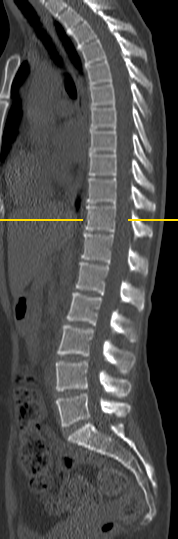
The yellow line on this side view shows where the following axial slice lies.
Level: T11.
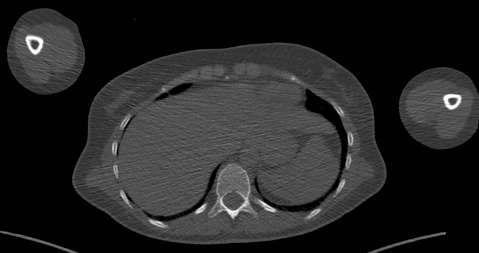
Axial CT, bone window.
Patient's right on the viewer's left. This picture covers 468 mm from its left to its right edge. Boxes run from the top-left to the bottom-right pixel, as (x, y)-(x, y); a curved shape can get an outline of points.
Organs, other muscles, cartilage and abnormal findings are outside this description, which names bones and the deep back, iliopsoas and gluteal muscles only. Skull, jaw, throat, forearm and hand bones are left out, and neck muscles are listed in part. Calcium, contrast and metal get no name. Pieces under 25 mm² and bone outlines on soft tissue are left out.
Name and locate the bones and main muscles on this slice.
Anatomy:
T11: (208, 163)-(257, 218)
Left rib 5: (290, 75)-(301, 84)
Left rib 6: (333, 103)-(343, 116)
Left rib 7: (348, 132)-(352, 145)
Left rib 8: (345, 154)-(351, 168)
Left rib 9: (333, 180)-(344, 196)
Left rib 10: (304, 209)-(320, 218)
Left rib 11: (252, 197)-(275, 211)
Right rib 6: (121, 115)-(129, 128)
Right rib 7: (111, 142)-(117, 154)
Right rib 8: (113, 165)-(117, 178)
Right rib 9: (121, 191)-(132, 208)
Right rib 10: (150, 220)-(167, 227)
Right rib 11: (196, 204)-(206, 213)
Left humerus: (442, 93)-(461, 109)
Right humerus: (25, 34)-(43, 55)
Left paraspinal muscles: (238, 214)-(289, 231)
Right paraspinal muscles: (182, 214)-(230, 231)